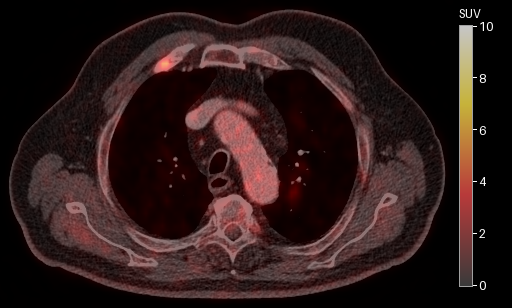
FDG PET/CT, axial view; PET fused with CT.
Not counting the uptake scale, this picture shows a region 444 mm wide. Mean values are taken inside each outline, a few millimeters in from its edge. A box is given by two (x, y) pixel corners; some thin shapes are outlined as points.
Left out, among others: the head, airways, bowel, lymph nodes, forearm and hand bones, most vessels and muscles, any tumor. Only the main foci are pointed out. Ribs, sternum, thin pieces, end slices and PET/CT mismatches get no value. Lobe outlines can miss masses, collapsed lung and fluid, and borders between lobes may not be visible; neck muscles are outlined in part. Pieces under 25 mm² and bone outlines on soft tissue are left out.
Thoracic level.
[{"structure": "left lower lobe", "location": "(263, 203)-(339, 240)", "uptake": "SUVmean 0.5"}, {"structure": "right lower lobe", "location": "(176, 220)-(198, 237)"}, {"structure": "left upper lobe", "location": "(268, 72)-(356, 211)", "uptake": "SUVmean 0.5"}, {"structure": "right upper lobe", "location": "(109, 69)-(213, 237)", "uptake": "SUVmean 0.5"}, {"structure": "aorta", "location": "(214, 111)-(278, 203)", "uptake": "SUVmean 2.1"}, {"structure": "left deep back muscles", "location": "(239, 248)-(272, 271)", "uptake": "SUVmean 0.6"}, {"structure": "right deep back muscles", "location": "(191, 246)-(227, 271)", "uptake": "SUVmean 0.9"}, {"structure": "left scapula", "location": "outline (386, 193) (395, 195) (396, 199) (378, 210) (372, 226) (360, 238) (343, 247) (336, 255) (334, 263) (331, 266) (310, 266) (314, 262) (327, 260) (341, 247) (360, 235) (372, 222) (375, 209)"}, {"structure": "right scapula", "location": "outline (70, 202) (79, 202) (84, 206) (90, 225) (100, 235) (139, 256) (152, 258) (156, 264) (129, 264) (129, 256) (124, 249) (99, 237) (89, 227) (82, 213) (68, 210) (66, 205)"}, {"structure": "sternum", "location": "(201, 44)-(245, 68)"}, {"structure": "vertebrae (parts of two levels)", "location": "(215, 196)-(249, 207) and outline (241, 203) (251, 209) (248, 231) (260, 241) (244, 245) (234, 255) (233, 261) (229, 252) (216, 242) (198, 250) (198, 243) (217, 231) (215, 208) (221, 205) (240, 208)", "uptake": "SUVmean 1.5"}, {"structure": "right ribs", "location": "(154, 54)-(176, 71) and outline (119, 109) (119, 117) (108, 144) (112, 150) (107, 154) (105, 175) (111, 205) (100, 183) (97, 148) (105, 127) and (200, 217)-(213, 232) and (129, 231)-(197, 251)"}, {"structure": "left ribs", "location": "(273, 55)-(288, 68) and (314, 71)-(347, 103) and (357, 134)-(369, 176) and outline (351, 212) (341, 233) (318, 253) (286, 251) (288, 248) (300, 248) (321, 240) (336, 227) (343, 215)"}]